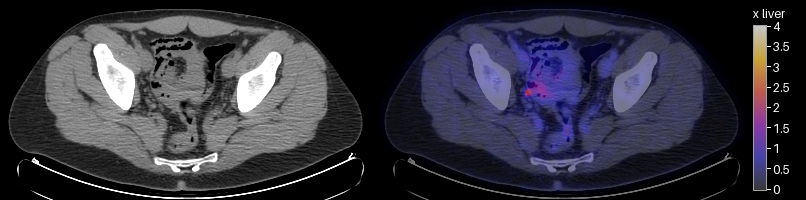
[18F]FDG PET/CT, transverse slice; CT on the left, PET fused with CT on the right.
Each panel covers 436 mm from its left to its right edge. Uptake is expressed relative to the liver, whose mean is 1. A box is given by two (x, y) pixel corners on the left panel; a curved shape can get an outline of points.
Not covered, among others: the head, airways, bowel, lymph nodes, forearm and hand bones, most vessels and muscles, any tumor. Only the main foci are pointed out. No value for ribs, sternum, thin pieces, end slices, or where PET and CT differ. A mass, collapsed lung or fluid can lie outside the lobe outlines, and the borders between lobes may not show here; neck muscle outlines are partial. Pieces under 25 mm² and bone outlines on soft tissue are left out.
Pelvis.
The left external iliac artery is at (234, 50)-(241, 59). Right external iliac artery at (135, 44)-(141, 51). The left external iliac vein is at (222, 58)-(235, 76). Right external iliac vein at (141, 52)-(151, 71). Left gluteus maximus (219, 120)-(315, 168): mean uptake 0.2 times the liver's. Right gluteus maximus, (54, 108)-(153, 168), mean uptake 0.2 times the liver's. Left gluteus medius (258, 55)-(323, 123): mean uptake 0.2 times the liver's. Right gluteus medius (46, 54)-(91, 116): mean uptake 0.3 times the liver's. Left gluteus minimus outline (288, 53) (294, 53) (297, 57) (290, 87) (279, 101) (264, 108) (263, 104) (280, 79): mean uptake 0.2 times the liver's. Right gluteus minimus, (74, 44)-(112, 104), mean uptake 0.3 times the liver's. The left iliopsoas is at (234, 33)-(284, 73), mean uptake 0.2 times the liver's. Right iliopsoas (88, 28)-(140, 70): mean uptake 0.3 times the liver's. Left ilium (237, 52)-(280, 111): mean uptake 0.4 times the liver's. Right ilium, (94, 44)-(133, 109), mean uptake 0.5 times the liver's. Sacrum: outline (214, 153) (216, 154) (214, 161) (202, 162) (196, 170) (189, 165) (180, 166) (178, 171) (174, 171) (166, 163) (155, 162) (155, 158) (187, 161).